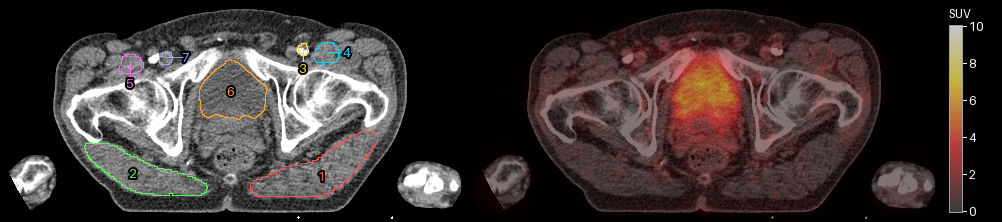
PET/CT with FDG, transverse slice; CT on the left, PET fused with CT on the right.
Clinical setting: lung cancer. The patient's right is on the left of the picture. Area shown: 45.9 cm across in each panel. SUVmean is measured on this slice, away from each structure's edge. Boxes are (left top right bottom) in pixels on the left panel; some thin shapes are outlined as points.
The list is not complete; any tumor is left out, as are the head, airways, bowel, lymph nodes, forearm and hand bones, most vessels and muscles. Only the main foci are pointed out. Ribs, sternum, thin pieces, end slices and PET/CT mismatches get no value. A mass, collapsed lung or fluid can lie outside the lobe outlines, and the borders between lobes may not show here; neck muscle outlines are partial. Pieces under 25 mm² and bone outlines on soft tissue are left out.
Pelvis.
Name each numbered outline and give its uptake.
1: left gluteus maximus, mean SUV 0.5
2: right gluteus maximus, mean SUV 0.5
3: left femoral artery
4: left iliopsoas muscle, mean SUV 0.8
5: right iliopsoas muscle, mean SUV 0.7
6: bladder, SUV up to 6.8 here
7: right femoral vein
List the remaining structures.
Right femoral artery: (150 51 158 62)
Left femoral vein: (285 46 297 59)
Left acetabulum, superior pubic ramus and ischium: outline 245,48 254,49 273,62 301,69 300,79 289,83 284,98 288,105 314,117 320,125 289,152 284,152 281,147 282,126 275,83 256,75 239,58 238,51; mean SUV 1.0
Right acetabulum, superior pubic ramus and ischium: outline 210,48 220,51 221,56 200,81 190,81 184,86 181,94 181,150 178,155 167,155 145,131 147,126 175,107 172,94 164,85 159,85 158,77 181,68; mean SUV 1.0
Left femur: (293 69 388 127); mean SUV 0.5
Right femur: (66 78 167 142); mean SUV 0.5